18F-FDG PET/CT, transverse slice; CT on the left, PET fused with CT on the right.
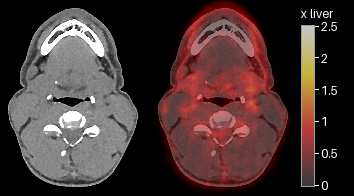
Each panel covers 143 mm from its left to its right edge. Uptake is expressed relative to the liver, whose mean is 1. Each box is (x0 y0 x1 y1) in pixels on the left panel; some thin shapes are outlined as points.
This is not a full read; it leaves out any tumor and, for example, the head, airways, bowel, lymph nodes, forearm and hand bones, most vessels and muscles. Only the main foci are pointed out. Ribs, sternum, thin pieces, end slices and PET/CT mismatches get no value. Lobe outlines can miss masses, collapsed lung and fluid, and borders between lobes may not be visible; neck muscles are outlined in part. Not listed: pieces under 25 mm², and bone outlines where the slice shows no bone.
Level of the middle cervical spine.
On this slice:
Cervical vertebrae (parts of two levels): (65 111 80 116) and outline 61,116 69,129 61,129 60,132 70,143 77,142 84,133 84,129 75,127 82,116 86,117 87,126 98,126 98,133 85,136 74,149 70,149 60,136 51,139 45,133 45,126 59,127 58,119